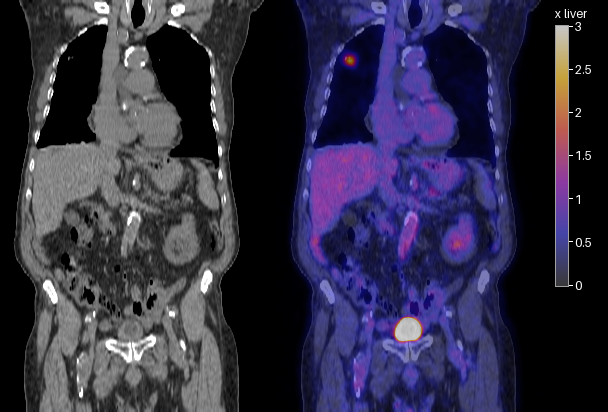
18F-FDG PET/CT, coronal view; CT on the left, PET fused with CT on the right.
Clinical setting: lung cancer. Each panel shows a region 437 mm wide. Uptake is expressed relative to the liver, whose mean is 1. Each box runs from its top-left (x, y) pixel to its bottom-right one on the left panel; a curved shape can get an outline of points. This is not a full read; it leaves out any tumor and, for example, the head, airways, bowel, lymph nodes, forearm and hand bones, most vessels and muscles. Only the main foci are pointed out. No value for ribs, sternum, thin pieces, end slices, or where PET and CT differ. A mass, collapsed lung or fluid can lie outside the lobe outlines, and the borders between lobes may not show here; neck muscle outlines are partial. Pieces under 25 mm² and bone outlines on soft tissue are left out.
The plane lies in the middle of the trunk.
[{"structure": "left adrenal", "location": "(149, 190) to (158, 202)"}, {"structure": "bladder", "location": "(118, 321) to (142, 342)", "uptake": "peak above the display maximum of 3 x liver"}, {"structure": "left kidney", "location": "(162, 212) to (198, 264)", "uptake": "about 0.8 x liver"}, {"structure": "right kidney", "location": "(66, 212) to (78, 221)"}, {"structure": "liver", "location": "(32, 144) to (102, 236) and (111, 159) to (120, 174)", "uptake": "here 1.0 times the whole liver's mean"}, {"structure": "lower lobe of the left lung", "location": "(170, 128) to (218, 164)", "uptake": "about 0.2 x liver"}, {"structure": "lower lobe of the right lung", "location": "(38, 134) to (90, 146)"}, {"structure": "middle lobe of the right lung", "location": "(42, 81) to (96, 139)", "uptake": "about 0.2 x liver"}, {"structure": "upper lobe of the left lung", "location": "(147, 25) to (213, 136)", "uptake": "about 0.2 x liver"}, {"structure": "upper lobe of the right lung", "location": "(56, 25) to (106, 86)", "uptake": "about 0.2 x liver"}, {"structure": "pancreas", "location": "(165, 197) to (192, 208) and (104, 212) to (109, 217)"}, {"structure": "spleen", "location": "(192, 159) to (219, 208)"}, {"structure": "stomach with its contents", "location": "(143, 156) to (182, 189)", "uptake": "about 0.8 x liver"}, {"structure": "left lobe of the thyroid", "location": "(141, 12) to (153, 27)"}, {"structure": "right lobe of the thyroid", "location": "(121, 9) to (131, 27)"}, {"structure": "heart muscle", "location": "outline (151, 103) (170, 103) (178, 112) (178, 118) (180, 119) (178, 136) (175, 143) (172, 146) (168, 146) (167, 149) (150, 149) (149, 146) (143, 146) (141, 143) (139, 134) (142, 134) (146, 140) (151, 140) (152, 144) (161, 144) (162, 140) (166, 140) (171, 133) (171, 115) (164, 108) (148, 108)", "uptake": "about 0.6 x liver"}, {"structure": "right atrium", "location": "(93, 97) to (131, 143)", "uptake": "about 0.8 x liver"}, {"structure": "left ventricle", "location": "(135, 109) to (171, 143)", "uptake": "about 0.9 x liver"}, {"structure": "aorta", "location": "(121, 190) to (141, 252) and (127, 50) to (148, 68) and (123, 97) to (133, 105)", "uptake": "about 0.8 x liver"}, {"structure": "left external iliac or femoral artery", "location": "(165, 306) to (177, 317)"}, {"structure": "left femoral artery", "location": "(180, 340) to (183, 349)"}, {"structure": "right external iliac or femoral artery", "location": "(85, 312) to (93, 320)"}, {"structure": "left external iliac or femoral vein", "location": "(162, 315) to (177, 352)"}, {"structure": "right external iliac or femoral vein", "location": "(88, 321) to (96, 342)"}, {"structure": "IVC", "location": "(97, 137) to (119, 208)", "uptake": "about 0.8 x liver"}, {"structure": "portal or splenic vein", "location": "(160, 197) to (169, 199)"}, {"structure": "pulmonary artery", "location": "(124, 72) to (153, 93)", "uptake": "about 0.7 x liver"}, {"structure": "left iliopsoas muscle", "location": "(181, 278) to (203, 342)", "uptake": "about 0.4 x liver"}, {"structure": "right iliopsoas muscle", "location": "(59, 297) to (80, 355)", "uptake": "about 0.5 x liver"}, {"structure": "left pubis", "location": "(132, 334) to (155, 361)", "uptake": "about 0.4 x liver"}, {"structure": "left iliac bone", "location": "(201, 272) to (211, 292)"}, {"structure": "right pubis", "location": "(105, 340) to (131, 361)", "uptake": "about 0.5 x liver"}, {"structure": "right iliac bone", "location": "(43, 281) to (56, 302)"}, {"structure": "left clavicle", "location": "(172, 6) to (183, 15)"}, {"structure": "right clavicle", "location": "(95, 3) to (108, 15)"}, {"structure": "right ribs", "location": "(96, 19) to (105, 24) and (79, 28) to (85, 36) and (61, 44) to (66, 52) and (53, 59) to (58, 68) and (50, 75) to (55, 83) and (48, 91) to (52, 99) and (43, 106) to (48, 118) and (35, 131) to (39, 143) and (30, 159) to (33, 171) and (26, 187) to (30, 196)"}, {"structure": "left ribs", "location": "(168, 22) to (179, 27) and (192, 34) to (197, 43) and (206, 47) to (211, 55) and (210, 66) to (213, 77) and (211, 87) to (214, 96) and (211, 103) to (214, 111) and (213, 119) to (217, 130) and (218, 147) to (221, 155) and (219, 169) to (221, 177) and (222, 197) to (225, 202)"}]
A focus of increased uptake lies in the right lung field, in or next to the upper lobe of the right lung, at (67, 56) to (77, 65); up to 2.7 x liver.